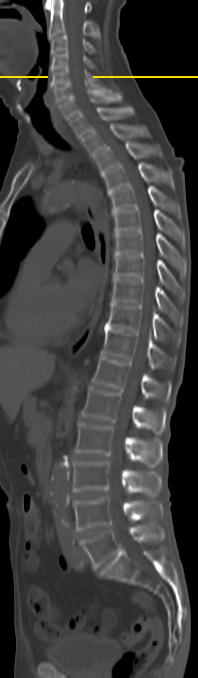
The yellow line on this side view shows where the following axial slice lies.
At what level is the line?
Level: C5.
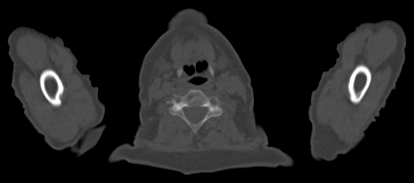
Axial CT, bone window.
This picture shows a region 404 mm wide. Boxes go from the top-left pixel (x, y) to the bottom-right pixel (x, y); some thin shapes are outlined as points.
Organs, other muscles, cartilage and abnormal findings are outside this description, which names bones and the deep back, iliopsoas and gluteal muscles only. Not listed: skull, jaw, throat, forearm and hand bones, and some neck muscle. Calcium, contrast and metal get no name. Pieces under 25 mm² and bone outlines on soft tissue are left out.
Labeled structures:
C5 vertebra: outline (190, 89) (199, 89) (207, 97) (217, 97) (222, 109) (220, 115) (207, 118) (195, 132) (185, 119) (169, 112) (173, 105) (167, 102) (175, 98) (173, 94) (185, 96)
Left humerus: (347, 64) to (371, 104)
Right humerus: (40, 69) to (64, 107)